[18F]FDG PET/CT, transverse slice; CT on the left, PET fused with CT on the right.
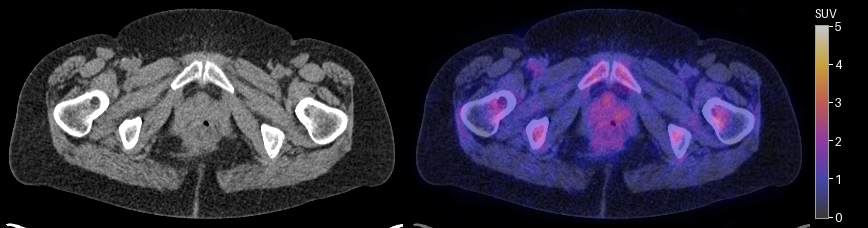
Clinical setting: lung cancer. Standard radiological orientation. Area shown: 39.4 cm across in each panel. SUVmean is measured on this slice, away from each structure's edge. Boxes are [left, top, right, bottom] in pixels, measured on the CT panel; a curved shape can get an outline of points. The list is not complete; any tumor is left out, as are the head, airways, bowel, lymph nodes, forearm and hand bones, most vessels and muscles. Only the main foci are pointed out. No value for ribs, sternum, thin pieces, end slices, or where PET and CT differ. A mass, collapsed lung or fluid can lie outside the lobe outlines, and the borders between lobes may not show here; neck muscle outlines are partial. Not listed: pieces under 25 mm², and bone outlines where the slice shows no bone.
Pelvis.
Right femoral artery at [122, 59, 129, 66]. Left gluteus maximus, [221, 144, 346, 192], SUVmean 0.6. Right gluteus maximus [57, 139, 180, 189]: SUVmean 0.7. Left iliopsoas, [290, 81, 309, 98], SUVmean 1.1. Right iliopsoas [93, 70, 115, 89]: SUVmean 0.9. The left ischium is at [261, 124, 283, 158], SUVmean 1.6. Left pubic bone [204, 61, 233, 92]: SUVmean 2.1. Right ischium [119, 117, 141, 149]: SUVmean 1.9. Right pubic bone, [171, 61, 201, 89], SUVmean 2.0. Left femur [296, 97, 346, 143]: SUVmean 1.3. Right femur [54, 90, 108, 136]: SUVmean 1.2.